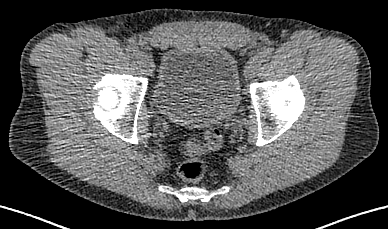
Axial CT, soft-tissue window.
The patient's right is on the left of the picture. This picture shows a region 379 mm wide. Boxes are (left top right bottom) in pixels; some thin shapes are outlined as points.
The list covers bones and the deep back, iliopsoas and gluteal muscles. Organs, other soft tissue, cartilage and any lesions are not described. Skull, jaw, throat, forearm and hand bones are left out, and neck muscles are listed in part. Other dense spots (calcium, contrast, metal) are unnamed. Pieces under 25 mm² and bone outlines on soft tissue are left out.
The slice passes through the pelvis.
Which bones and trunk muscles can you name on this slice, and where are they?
| Structure | Location |
|---|---|
| left iliac bone and acetabulum | (249 75 304 145) |
| right iliac bone and acetabulum | (94 73 147 143) |
| sacrum | (158 186 228 202) |
| right femur | (99 90 114 106) |
| left gluteus maximus | outline 340,124 341,145 330,163 251,202 235,203 229,199 232,190 249,173 278,156 310,147 |
| right gluteus maximus | (49 126 164 205) |
| left gluteus medius | (294 59 353 145) |
| right gluteus medius | (37 66 85 138) |
| left gluteus minimus | outline 312,81 316,84 316,106 313,115 301,131 289,135 305,108 306,95 |
| right gluteus minimus | outline 75,87 82,90 83,97 94,117 103,127 103,131 91,125 78,108 74,100 |
| left iliopsoas muscle | (260 40 304 77) |
| right iliopsoas muscle | (89 37 136 72) |